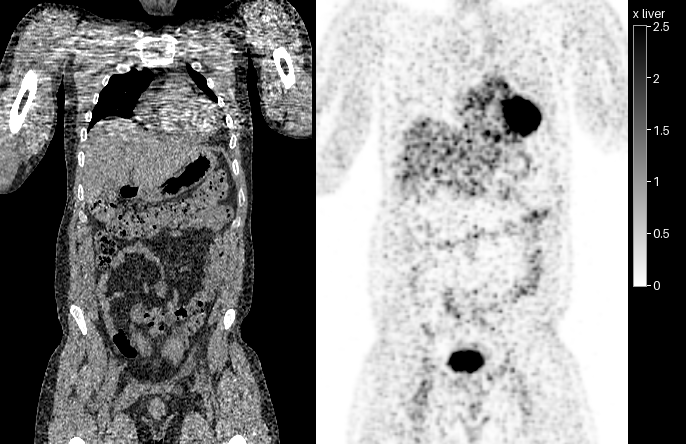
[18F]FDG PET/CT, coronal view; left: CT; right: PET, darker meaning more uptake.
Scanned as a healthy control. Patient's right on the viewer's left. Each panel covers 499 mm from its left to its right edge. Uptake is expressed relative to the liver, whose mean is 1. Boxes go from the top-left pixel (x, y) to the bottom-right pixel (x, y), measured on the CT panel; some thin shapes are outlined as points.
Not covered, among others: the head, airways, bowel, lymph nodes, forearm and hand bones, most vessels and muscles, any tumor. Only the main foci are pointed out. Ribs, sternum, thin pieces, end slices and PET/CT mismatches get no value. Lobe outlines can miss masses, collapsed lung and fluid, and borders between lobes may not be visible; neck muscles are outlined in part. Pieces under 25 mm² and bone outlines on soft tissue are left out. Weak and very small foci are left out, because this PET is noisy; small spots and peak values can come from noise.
The plane lies in the front part of the trunk.
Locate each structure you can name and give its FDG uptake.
Structures:
Gallbladder: (100, 179) to (117, 201); mean uptake 0.5 times the liver's
Liver: (82, 117) to (206, 201); here 1.0 times the whole liver's mean
Right middle lobe: (89, 89) to (141, 126); mean uptake 0.2 times the liver's
Left upper lobe: outline (186, 64) (190, 64) (196, 72) (205, 78) (207, 87) (213, 92) (217, 100) (212, 99) (209, 94) (198, 87) (189, 74)
Right upper lobe: (103, 67) to (153, 90); mean uptake 0.2 times the liver's
Stomach: (135, 151) to (215, 201); mean uptake 0.6 times the liver's
Myocardium: (188, 97) to (219, 135); over 2.5 x liver, where the scale ends
Left ventricle: (197, 108) to (213, 129); over 2.5 x liver, where the scale ends
Right ventricle: (148, 78) to (206, 143); mean uptake 1.2 times the liver's
Left external iliac or femoral artery: (200, 369) to (204, 376)
Right external iliac or femoral artery: (105, 359) to (114, 389)
Left external iliac or femoral vein: (195, 372) to (199, 381)
Right external iliac or femoral vein: (108, 368) to (118, 390)
Right gluteus minimus: (73, 324) to (76, 335) and (77, 341) to (79, 348)
Left iliopsoas: (207, 319) to (220, 371); mean uptake 0.2 times the liver's
Right iliopsoas: (87, 325) to (106, 389); mean uptake 0.3 times the liver's
Left ilium: (224, 309) to (234, 329); mean uptake 0.3 times the liver's
Right ilium: (70, 305) to (86, 335); mean uptake 0.4 times the liver's
Right clavicle: (136, 31) to (142, 36)
Left femur: (229, 434) to (245, 443); mean uptake 0.2 times the liver's
Right femur: (68, 437) to (84, 443)
Left humerus: (273, 47) to (293, 87); mean uptake 0.2 times the liver's
Right humerus: (9, 70) to (36, 134); mean uptake 0.2 times the liver's
Sternum: (136, 35) to (176, 66)
Right ribs: (117, 64) to (121, 69) and (102, 75) to (109, 84) and (93, 94) to (97, 103) and (85, 111) to (91, 121) and (80, 129) to (85, 140) and (77, 152) to (83, 165) and (77, 185) to (82, 198)
Left ribs: (192, 63) to (199, 69) and (206, 78) to (212, 87) and (218, 97) to (223, 106) and (226, 116) to (231, 126) and (230, 135) to (235, 147) and (232, 160) to (237, 173) and (239, 189) to (243, 203)
There is increased uptake at (132, 350) to (167, 373) (peak over 2.5 x liver, where the scale ends).